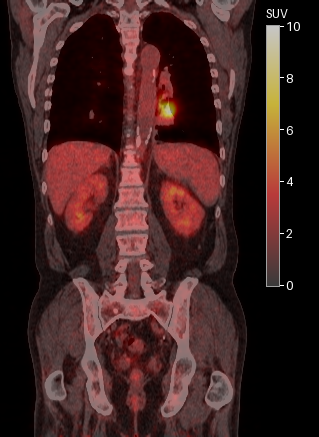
FDG PET/CT, coronal slice; fused image.
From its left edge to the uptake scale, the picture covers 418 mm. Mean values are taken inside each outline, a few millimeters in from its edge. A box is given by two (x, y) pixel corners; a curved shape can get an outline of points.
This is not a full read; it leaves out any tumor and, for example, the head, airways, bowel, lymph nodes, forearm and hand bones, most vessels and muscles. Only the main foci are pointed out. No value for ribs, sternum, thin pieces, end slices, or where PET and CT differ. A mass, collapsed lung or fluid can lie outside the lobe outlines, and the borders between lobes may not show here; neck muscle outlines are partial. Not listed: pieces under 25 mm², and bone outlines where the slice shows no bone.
The plane lies in the back part of the trunk.
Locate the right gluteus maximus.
At (38, 339)-(47, 357).
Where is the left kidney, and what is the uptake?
At (160, 182)-(204, 233); mean SUV 3.4.
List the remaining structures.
Liver: (46, 141)-(110, 213); mean SUV 2.8
Right clavicle: (67, 0)-(81, 5)
Left gluteus medius: (191, 283)-(234, 370); mean SUV 0.8
Left psoas muscle: (147, 210)-(168, 267); mean SUV 0.7
Upper lobe of the left lung: (142, 13)-(209, 89); mean SUV 0.6
Left humerus: (211, 0)-(239, 10); mean SUV 0.5
Left pelvic bone: (161, 276)-(197, 417); mean SUV 1.3
Right kidney: (64, 173)-(107, 232); mean SUV 3.3
Aorta: (137, 45)-(159, 151); mean SUV 2.1
Left ribs: (155, 0)-(166, 5) and (140, 11)-(146, 16) and (184, 21)-(195, 27) and (200, 38)-(207, 44) and (207, 54)-(214, 61) and (210, 69)-(216, 76) and (211, 84)-(217, 91) and (214, 99)-(220, 108) and (216, 120)-(220, 132) and (219, 146)-(223, 158) and (219, 174)-(223, 185) and (216, 206)-(218, 217)
Right humerus: (25, 0)-(47, 12); mean SUV 0.5
Spleen: (154, 143)-(218, 205); mean SUV 2.5
Sacrum: (97, 291)-(171, 329); mean SUV 1.7
Right gluteus medius: (41, 283)-(79, 367); mean SUV 0.7
Right psoas muscle: (98, 214)-(114, 265); mean SUV 0.8
Lower lobe of the left lung: (155, 77)-(218, 155); mean SUV 0.6
Left gluteus minimus: (195, 349)-(200, 355)
Right ribs: (109, 11)-(116, 16) and (70, 23)-(82, 31) and (117, 26)-(118, 31) and (56, 41)-(63, 50) and (50, 58)-(57, 67) and (48, 75)-(53, 82) and (45, 88)-(51, 95) and (45, 101)-(50, 110) and (45, 120)-(49, 132) and (42, 148)-(47, 160) and (42, 182)-(45, 192) and (48, 214)-(51, 224)
Middle lobe of the right lung: (53, 86)-(56, 91)
Right scapula: outline (50, 2) (55, 2) (56, 4) (58, 2) (66, 2) (69, 10) (66, 16) (54, 18) (45, 28) (34, 71) (32, 92) (34, 104) (32, 106) (28, 95) (28, 75) (34, 59) (33, 15) (39, 11) (44, 11); mean SUV 0.9
Right adrenal: (102, 159)-(110, 166)
Vertebrae (parts of 14 levels): (106, 0)-(122, 7) and (136, 0)-(151, 7) and (118, 11)-(138, 27) and (121, 28)-(138, 40) and (123, 41)-(138, 55) and (123, 56)-(135, 70) and (125, 71)-(132, 76) and (127, 133)-(129, 136) and (125, 144)-(132, 147) and (122, 150)-(138, 164) and (119, 169)-(141, 185) and (116, 188)-(147, 205) and (115, 210)-(147, 230) and (117, 234)-(146, 254) and (139, 259)-(153, 269) and (114, 261)-(124, 271) and (141, 272)-(164, 290) and (106, 274)-(126, 290); mean SUV 2.1
Right pelvic bone: outline (74, 278) (86, 279) (97, 296) (96, 316) (101, 331) (94, 338) (93, 346) (101, 369) (103, 393) (111, 407) (108, 413) (97, 412) (90, 404) (86, 387) (86, 373) (83, 368) (83, 356) (87, 346) (84, 333) (83, 298) (73, 280); mean SUV 1.3
Right femur: (45, 369)-(64, 400); mean SUV 0.5
Left femur: (205, 371)-(232, 410); mean SUV 0.5
Pulmonary artery: (163, 75)-(171, 87)
Upper lobe of the right lung: (54, 15)-(121, 85); mean SUV 0.7
Lower lobe of the right lung: (48, 66)-(122, 151); mean SUV 0.6
Left scapula: (211, 4)-(228, 22) and (229, 69)-(234, 95) and (196, 0)-(202, 5); mean SUV 0.9
Increased uptake in or close to the left kidney lies at (165, 188)-(182, 200) and (180, 219)-(188, 224); brightest of these: SUV up to 5.1 here. Increased uptake in or close to the right kidney lies at (75, 204)-(78, 205) and (75, 212)-(83, 220); highest among them: SUV up to 5.1 here.
There is a focus of increased uptake in the chest, left of the midline, next to the aorta and the lower lobe of the left lung (SUV up to 9.7 here), at (157, 94)-(176, 119).